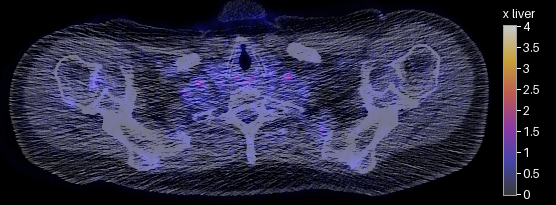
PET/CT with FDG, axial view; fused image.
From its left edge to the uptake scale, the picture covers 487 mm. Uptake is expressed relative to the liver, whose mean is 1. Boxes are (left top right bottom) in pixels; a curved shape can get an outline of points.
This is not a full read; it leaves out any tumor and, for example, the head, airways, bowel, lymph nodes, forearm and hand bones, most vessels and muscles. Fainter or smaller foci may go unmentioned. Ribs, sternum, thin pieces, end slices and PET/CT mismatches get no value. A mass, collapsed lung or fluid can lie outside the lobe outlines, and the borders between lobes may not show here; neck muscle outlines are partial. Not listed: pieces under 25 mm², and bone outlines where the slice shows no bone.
The slice passes through the thoracic inlet.
The left deep back muscles are at (257 126 288 159), mean uptake 0.4 times the liver's. Right deep back muscles (211 128 242 159): mean uptake 0.3 times the liver's. The left clavicle is at (286 43 320 62), mean uptake 0.3 times the liver's. The right clavicle is at (174 54 200 70), mean uptake 0.4 times the liver's. Left humerus, (391 44 440 99), mean uptake 0.3 times the liver's. Right humerus (53 54 100 107): mean uptake 0.3 times the liver's. Left scapula, outline 366,61 372,62 368,80 374,87 382,90 393,80 402,92 419,102 415,107 398,112 397,124 376,146 374,165 360,172 333,154 325,155 322,151 328,136 328,152 336,153 352,144 362,144 369,132 356,131 368,115 358,89 362,65, mean uptake 0.4 times the liver's. The right scapula is at outline 122,65 131,67 137,89 130,113 138,125 133,136 141,145 158,149 162,154 158,166 147,170 128,163 124,147 103,130 102,117 98,113 85,113 80,108 93,100 103,86 115,95 123,90, mean uptake 0.4 times the liver's. Vertebrae (parts of three levels), (231 87 259 102) and outline 257,100 262,100 267,110 279,116 267,120 254,133 254,162 251,164 244,133 232,123 211,125 209,121 211,117 226,113 231,103 248,104 and (279 128 286 133), mean uptake 0.4 times the liver's. Right rib: (194 109 213 120). The left rib is at (277 101 303 112).